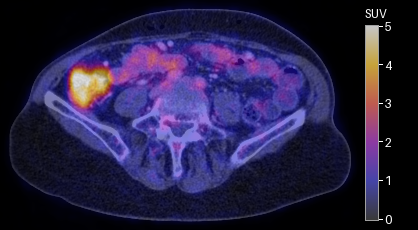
FDG PET/CT, axial view; fused image.
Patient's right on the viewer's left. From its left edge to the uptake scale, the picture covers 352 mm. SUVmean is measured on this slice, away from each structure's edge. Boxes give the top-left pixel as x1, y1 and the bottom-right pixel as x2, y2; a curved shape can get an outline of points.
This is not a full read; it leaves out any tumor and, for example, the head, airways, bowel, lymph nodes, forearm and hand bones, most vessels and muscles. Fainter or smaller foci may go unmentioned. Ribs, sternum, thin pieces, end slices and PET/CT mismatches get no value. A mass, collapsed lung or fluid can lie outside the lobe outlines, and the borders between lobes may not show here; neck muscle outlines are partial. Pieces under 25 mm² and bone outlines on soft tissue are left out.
Lower abdomen, at the iliac crests.
Anatomy and uptake:
- Left common iliac artery: x1=195 y1=76 x2=207 y2=88
- Right common iliac artery: x1=166 y1=70 x2=181 y2=80
- Left iliac vein: x1=179 y1=76 x2=193 y2=84
- Right iliac vein: x1=149 y1=84 x2=164 y2=97
- Left deep back muscles: x1=183 y1=152 x2=227 y2=191; SUVmean 0.7
- Right deep back muscles: x1=131 y1=141 x2=170 y2=186; SUVmean 0.8
- Left gluteus medius: x1=262 y1=139 x2=285 y2=155
- Right gluteus medius: outline 51,112 82,125 102,142 107,152 100,154 63,129 55,123; SUVmean 0.7
- Left psoas: x1=214 y1=93 x2=239 y2=121; SUVmean 0.9
- Right psoas: x1=115 y1=87 x2=145 y2=115; SUVmean 0.9
- Right iliacus: x1=89 y1=113 x2=96 y2=118
- Left ilium: outline 299,109 305,110 302,124 266,143 241,165 231,165 231,156 243,141 267,132; SUVmean 1.1
- Right ilium: outline 46,90 92,121 116,130 128,149 127,157 117,160 111,150 79,121 49,108 43,100; SUVmean 0.9
- Vertebra: outline 165,95 202,102 208,120 225,133 225,137 207,141 202,138 188,141 179,158 181,172 178,175 172,171 171,150 164,140 157,138 157,132 154,129 145,132 132,126 135,119 150,113 155,102; SUVmean 1.2
Further areas of uptake in the abdomen or pelvis: x1=71 y1=71 x2=109 y2=102; peak above SUV 5, the top of the scale.